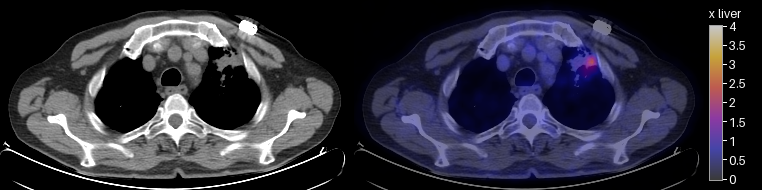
FDG PET/CT, transverse slice; CT on the left, PET fused with CT on the right.
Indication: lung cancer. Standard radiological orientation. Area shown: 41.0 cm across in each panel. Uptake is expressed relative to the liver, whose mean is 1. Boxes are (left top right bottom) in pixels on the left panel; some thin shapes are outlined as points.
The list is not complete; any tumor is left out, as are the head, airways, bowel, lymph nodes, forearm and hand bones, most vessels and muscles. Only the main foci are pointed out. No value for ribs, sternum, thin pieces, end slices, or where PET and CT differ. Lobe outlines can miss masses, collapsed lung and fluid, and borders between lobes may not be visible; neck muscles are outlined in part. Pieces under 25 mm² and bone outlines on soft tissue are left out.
Chest.
| Structure | Location | Uptake |
|---|---|---|
| left lower lobe | (206 120 238 128) | - |
| left upper lobe | (189 47 259 124) | mean uptake 0.3 times the liver's |
| right upper lobe | (96 59 160 131) | mean uptake 0.2 times the liver's |
| left deep back muscles | (181 135 205 152) | mean uptake 0.3 times the liver's |
| right deep back muscles | (145 134 173 154) | mean uptake 0.3 times the liver's |
| right clavicle | (153 42 160 48) | - |
| left scapula | outline 290,110 302,112 304,116 293,119 285,132 273,142 272,161 260,161 259,150 238,147 222,153 238,141 258,144 275,136 285,126 | - |
| right scapula | outline 60,113 65,116 68,129 79,138 92,144 110,141 122,146 130,154 115,147 94,147 91,151 93,164 83,165 84,152 81,146 60,124 48,120 50,116 | - |
| sternum | (149 19 200 39) | - |
| vertebrae (parts of two levels) | (166 94 186 106) and outline 178,102 186,107 188,121 200,127 205,135 199,137 192,132 185,132 177,142 166,132 148,138 146,133 162,121 166,106 169,104 174,109 183,108 | - |
| right ribs | (123 51 137 58) and (89 70 103 95) and outline 160,107 162,110 160,119 144,132 123,142 123,138 127,133 148,123 157,114 and (90 114 103 132) | - |
| left ribs | (244 58 258 79) and (255 103 265 121) and outline 191,108 201,120 213,128 245,133 242,137 231,140 213,132 206,132 200,123 188,116 | - |
Focal uptake in the chest, left of the midline, next to the left upper lobe and a left rib, at (231 56 241 69): peak uptake 2.2 times the liver's mean.